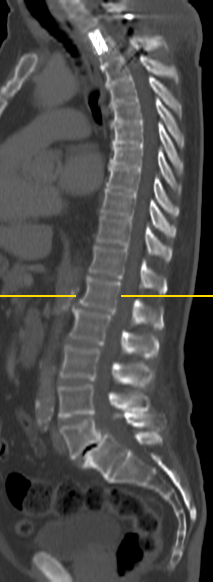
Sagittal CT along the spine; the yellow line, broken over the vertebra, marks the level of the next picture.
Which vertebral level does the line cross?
The line runs through the body of L1.
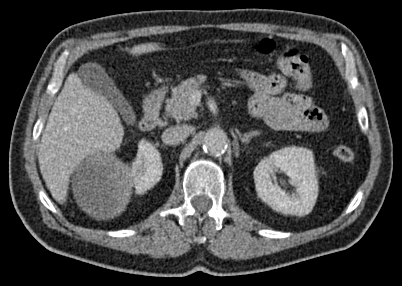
Axial CT, soft-tissue window.
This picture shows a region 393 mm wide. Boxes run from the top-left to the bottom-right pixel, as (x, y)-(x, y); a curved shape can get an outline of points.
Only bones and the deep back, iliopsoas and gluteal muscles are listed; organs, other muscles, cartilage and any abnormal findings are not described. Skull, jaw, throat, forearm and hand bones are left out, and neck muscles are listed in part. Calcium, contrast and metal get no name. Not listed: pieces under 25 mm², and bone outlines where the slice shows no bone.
Anatomy:
L1 vertebra: (161, 160)-(228, 228)
Left deep back muscles: (208, 223)-(274, 257)
Right deep back muscles: (129, 220)-(194, 254)
Right ribs: (34, 120)-(42, 137) and (40, 191)-(54, 210) and (108, 231)-(133, 236)
Left ribs: (358, 107)-(367, 128) and (348, 191)-(362, 211) and (260, 231)-(290, 237)